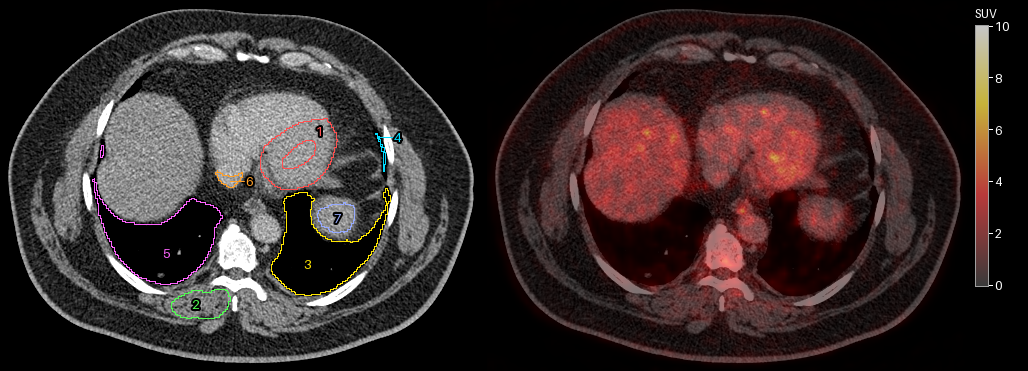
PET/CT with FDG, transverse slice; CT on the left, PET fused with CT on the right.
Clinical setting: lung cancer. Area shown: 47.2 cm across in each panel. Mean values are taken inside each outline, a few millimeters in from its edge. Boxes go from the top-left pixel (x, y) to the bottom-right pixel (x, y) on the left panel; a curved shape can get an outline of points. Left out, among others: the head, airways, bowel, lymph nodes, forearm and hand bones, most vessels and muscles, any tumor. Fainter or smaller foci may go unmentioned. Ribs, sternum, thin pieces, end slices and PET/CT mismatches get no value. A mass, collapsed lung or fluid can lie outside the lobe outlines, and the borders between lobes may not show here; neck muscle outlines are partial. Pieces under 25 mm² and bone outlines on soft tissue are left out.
Lower chest and upper abdomen.
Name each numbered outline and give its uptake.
1: myocardium, SUVmean 2.8, similar to the liver
2: right deep back muscles, SUVmean 1.0
3: left lower lobe, SUVmean 0.6, well below the liver
4: left upper lobe
5: right lower lobe, SUVmean 0.6, well below the liver
6: inferior vena cava
7: spleen
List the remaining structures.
Liver: (98, 93) to (202, 220); SUVmean 2.6
Right middle lobe: (124, 81) to (140, 97)
Right atrium: (208, 118) to (253, 174); SUVmean 2.1, below the liver
Left ventricle: (283, 141) to (314, 167)
Right ventricle: (231, 91) to (325, 149); SUVmean 2.0, below the liver
Aorta: (251, 213) to (280, 243); SUVmean 1.9, below the liver
Left deep back muscles: (240, 292) to (291, 324); SUVmean 1.0
Vertebrae (parts of two levels): (220, 232) to (254, 271) and outline (220, 276) (232, 281) (250, 278) (260, 285) (265, 292) (265, 298) (258, 298) (257, 292) (248, 286) (234, 291) (225, 284) (211, 283) and (232, 296) to (236, 309); SUVmean 2.6
Right ribs: (97, 102) to (111, 137) and (83, 175) to (91, 209) and outline (111, 258) (144, 284) (163, 292) (163, 294) (138, 289) (117, 271)
Left ribs: (385, 127) to (393, 163) and (388, 193) to (396, 226) and outline (360, 275) (362, 277) (353, 288) (337, 300) (325, 304) (308, 304) (308, 302) (325, 298) (336, 292)